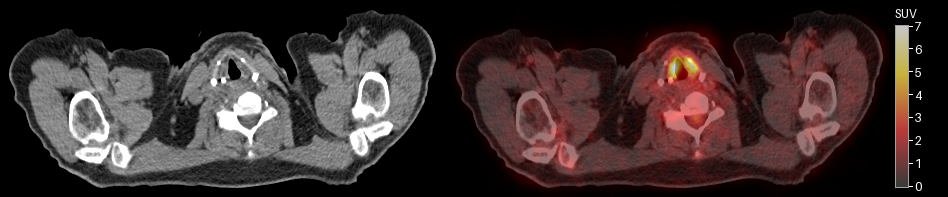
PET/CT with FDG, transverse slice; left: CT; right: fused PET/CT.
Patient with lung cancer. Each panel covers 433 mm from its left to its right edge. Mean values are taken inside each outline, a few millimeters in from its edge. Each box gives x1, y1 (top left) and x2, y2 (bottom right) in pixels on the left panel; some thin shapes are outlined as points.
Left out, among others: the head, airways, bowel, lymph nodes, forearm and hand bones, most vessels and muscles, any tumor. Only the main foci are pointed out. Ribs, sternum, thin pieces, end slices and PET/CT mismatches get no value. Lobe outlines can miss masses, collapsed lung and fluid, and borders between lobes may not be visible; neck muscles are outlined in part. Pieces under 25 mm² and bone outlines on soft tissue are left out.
Level of the middle cervical spine.
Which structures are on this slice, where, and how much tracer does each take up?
Structures:
- Left deep back muscles (part): x1=256 y1=125 x2=277 y2=151; SUVmean 1.1
- Right deep back muscles (part): x1=210 y1=133 x2=238 y2=152; SUVmean 1.2
- Left clavicle: x1=349 y1=129 x2=367 y2=154; SUVmean 0.8
- Right clavicle: x1=111 y1=142 x2=131 y2=166; SUVmean 1.4
- Left humerus: x1=353 y1=71 x2=389 y2=120; SUVmean 0.8
- Right humerus: x1=69 y1=90 x2=109 y2=145; SUVmean 0.8
- Left scapula: x1=361 y1=119 x2=392 y2=140; SUVmean 1.0
- Right scapula: x1=76 y1=141 x2=113 y2=162; SUVmean 1.1
- Cervical vertebrae (parts of two levels): x1=238 y1=92 x2=260 y2=108 and outline 233,105 246,112 236,114 235,118 247,130 257,125 270,107 275,110 275,115 258,125 250,141 249,136 237,128 224,128 219,123 221,118 216,113 221,110 234,113; SUVmean 2.0
A focus of increased uptake lies in the middle of the neck, near the midline, in front of the spine, at x1=220 y1=52 x2=252 y2=81; peak above SUV 7, the top of the scale.